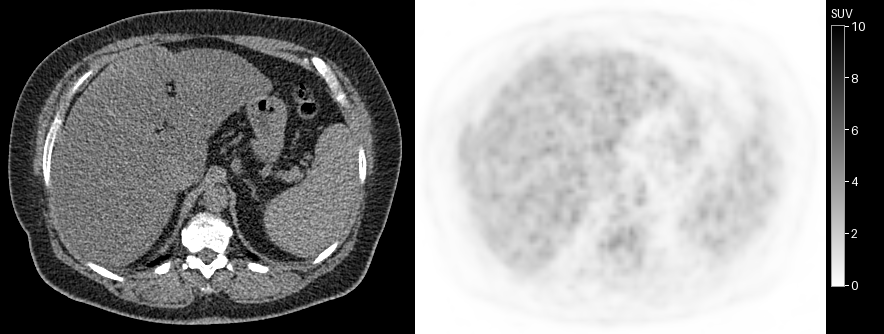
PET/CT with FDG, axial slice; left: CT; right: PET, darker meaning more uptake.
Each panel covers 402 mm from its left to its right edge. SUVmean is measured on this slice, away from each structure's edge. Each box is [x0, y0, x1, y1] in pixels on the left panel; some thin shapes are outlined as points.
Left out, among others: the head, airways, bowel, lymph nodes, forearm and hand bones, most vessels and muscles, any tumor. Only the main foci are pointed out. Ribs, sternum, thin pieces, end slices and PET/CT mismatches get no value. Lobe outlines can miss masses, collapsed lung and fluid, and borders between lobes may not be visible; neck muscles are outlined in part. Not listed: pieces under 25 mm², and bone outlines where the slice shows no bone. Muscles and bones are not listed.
Abdominal level.
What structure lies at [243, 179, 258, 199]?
Left adrenal gland.
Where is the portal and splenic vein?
At [276, 168, 299, 182].
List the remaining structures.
Stomach: [246, 95, 285, 161]; SUVmean 1.5
Spleen: [263, 123, 356, 256]; SUVmean 1.8
Aorta: [203, 185, 227, 211]; SUVmean 1.6
Inferior vena cava: [165, 165, 193, 190]; SUVmean 1.7
Liver: [51, 45, 270, 265]; SUVmean 2.1